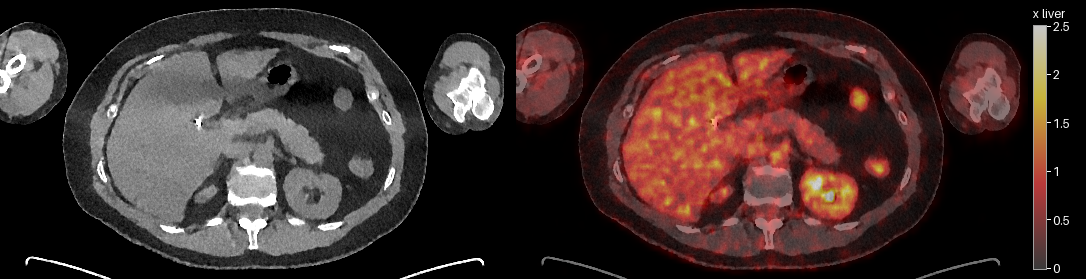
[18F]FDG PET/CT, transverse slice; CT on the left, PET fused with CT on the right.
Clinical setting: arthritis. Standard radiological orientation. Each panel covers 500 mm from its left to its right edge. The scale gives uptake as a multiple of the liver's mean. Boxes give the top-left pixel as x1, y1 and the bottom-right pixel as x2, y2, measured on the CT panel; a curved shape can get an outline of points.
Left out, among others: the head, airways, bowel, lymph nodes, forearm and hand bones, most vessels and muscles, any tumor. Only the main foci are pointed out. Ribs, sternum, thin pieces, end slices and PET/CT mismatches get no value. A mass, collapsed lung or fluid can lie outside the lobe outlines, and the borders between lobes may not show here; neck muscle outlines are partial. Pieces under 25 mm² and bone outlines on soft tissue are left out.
Abdominal level.
Right adrenal at x1=215 y1=160 x2=220 y2=167. Left kidney, x1=284 y1=168 x2=341 y2=219, about 1.4 x liver. Right kidney: x1=195 y1=184 x2=217 y2=203. The liver is at x1=107 y1=48 x2=277 y2=222, mean uptake on this slice 1.0 times the whole liver's mean. Pancreas, x1=244 y1=108 x2=323 y2=162, about 0.7 x liver. Stomach with its contents, x1=247 y1=62 x2=297 y2=101, about 0.5 x liver. Aorta x1=252 y1=145 x2=274 y2=165: about 1.2 x liver. The IVC is at x1=221 y1=141 x2=246 y2=157, about 1.0 x liver. Portal or splenic vein, x1=219 y1=118 x2=250 y2=133 and x1=287 y1=148 x2=293 y2=156, about 0.9 x liver. The left paraspinal muscles are at x1=260 y1=224 x2=320 y2=254, about 0.2 x liver. Right paraspinal muscles x1=184 y1=226 x2=245 y2=254: about 0.3 x liver. Left humerus, x1=448 y1=68 x2=486 y2=121, about 0.3 x liver. The vertebrae (parts of two levels) are at x1=238 y1=166 x2=271 y2=175 and x1=228 y1=193 x2=274 y2=206 and x1=240 y1=218 x2=267 y2=248. Right ribs at x1=107 y1=106 x2=117 y2=117 and x1=97 y1=161 x2=106 y2=182 and x1=207 y1=218 x2=221 y2=225 and x1=160 y1=224 x2=182 y2=231. Left ribs: x1=368 y1=90 x2=377 y2=98 and x1=383 y1=110 x2=390 y2=123 and x1=385 y1=167 x2=394 y2=189 and x1=289 y1=218 x2=303 y2=223 and x1=318 y1=221 x2=342 y2=229.
Increased uptake in or close to the left kidney lies at x1=292 y1=177 x2=305 y2=190 and x1=307 y1=191 x2=317 y2=200; highest among them: peak above the display maximum of 2.5 x liver.